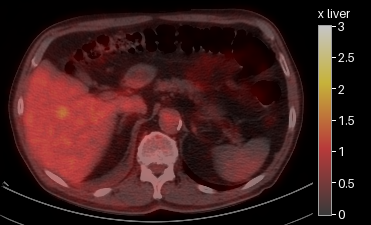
18F-FDG PET/CT, axial slice; fused image.
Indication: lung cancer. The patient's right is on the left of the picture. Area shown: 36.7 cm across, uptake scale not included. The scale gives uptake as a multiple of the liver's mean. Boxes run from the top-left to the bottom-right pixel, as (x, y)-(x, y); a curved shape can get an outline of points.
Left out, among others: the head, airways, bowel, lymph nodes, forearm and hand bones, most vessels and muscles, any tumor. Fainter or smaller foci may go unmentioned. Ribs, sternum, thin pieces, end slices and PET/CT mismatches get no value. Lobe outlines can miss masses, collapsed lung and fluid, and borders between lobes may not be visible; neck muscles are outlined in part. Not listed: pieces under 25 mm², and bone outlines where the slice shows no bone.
The slice passes through the abdomen.
Left adrenal gland at (192, 127)-(196, 134). Right adrenal gland: (118, 113)-(127, 133). Gallbladder: (77, 72)-(89, 81) and (60, 58)-(66, 63). The liver is at (25, 59)-(145, 181), mean uptake on this slice 1.0 times the whole liver's mean. Left lower lobe at (185, 167)-(228, 189). Pancreas (158, 77)-(198, 94): mean uptake 0.3 times the liver's. The spleen is at (214, 139)-(268, 181). Stomach, (130, 64)-(155, 84), mean uptake 0.4 times the liver's. The aorta is at (159, 108)-(181, 133), mean uptake 0.8 times the liver's. The inferior vena cava is at (119, 103)-(141, 112). Portal and splenic vein: (100, 91)-(116, 99). Left deep back muscles, (163, 181)-(210, 203), mean uptake 0.3 times the liver's. The right deep back muscles are at (108, 181)-(152, 203), mean uptake 0.3 times the liver's. The vertebrae (parts of two levels) are at (138, 132)-(176, 179) and outline (148, 174) (156, 178) (165, 174) (172, 177) (170, 180) (164, 181) (160, 186) (159, 198) (154, 197) (152, 183) (143, 179). The right ribs are at (31, 60)-(35, 66) and (18, 98)-(22, 114) and (46, 171)-(66, 186) and (94, 188)-(111, 195). Left ribs: (280, 55)-(289, 76) and (289, 108)-(295, 129) and (242, 176)-(263, 189) and (198, 185)-(213, 193).